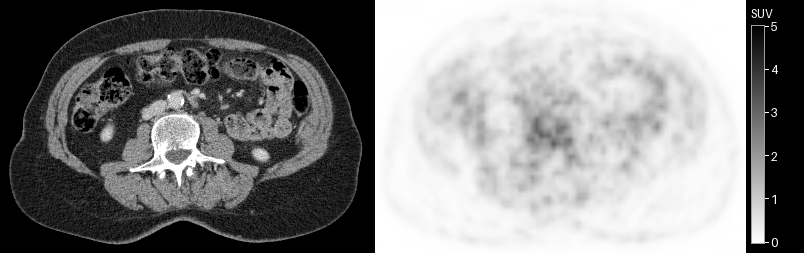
PET/CT with FDG, transverse slice; left: CT; right: PET, darker meaning more uptake.
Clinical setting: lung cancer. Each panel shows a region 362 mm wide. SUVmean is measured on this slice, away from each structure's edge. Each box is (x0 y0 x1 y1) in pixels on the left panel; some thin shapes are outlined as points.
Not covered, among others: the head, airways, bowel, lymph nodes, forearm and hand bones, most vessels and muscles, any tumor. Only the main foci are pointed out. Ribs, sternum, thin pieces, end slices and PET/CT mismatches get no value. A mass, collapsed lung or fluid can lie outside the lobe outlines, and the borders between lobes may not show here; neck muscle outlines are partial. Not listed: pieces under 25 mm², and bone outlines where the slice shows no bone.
The slice passes through the abdomen.
| Structure | Location | Uptake |
|---|---|---|
| left kidney | (252 147 269 162) | - |
| right kidney | (99 124 114 142) | - |
| aorta | (167 92 183 108) | - |
| inferior vena cava | (143 100 165 119) | - |
| left deep back muscles | (187 166 248 208) | SUVmean about 0.7 |
| right deep back muscles | (109 173 175 208) | SUVmean about 0.8 |
| left psoas | (201 120 232 157) | SUVmean about 1.0 |
| right psoas | (123 126 149 163) | SUVmean about 0.8 |
| vertebrae (parts of two levels) | outline 167,115 192,118 198,124 197,151 223,162 204,160 194,166 186,165 180,170 180,182 171,168 130,171 148,163 155,155 152,129 159,118 and (187 169 191 175) | SUVmean about 2.2 |